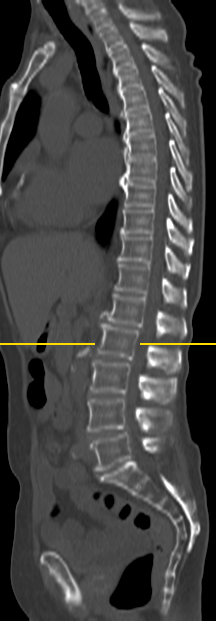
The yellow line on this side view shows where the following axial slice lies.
The line crosses the L2 vertebral body.
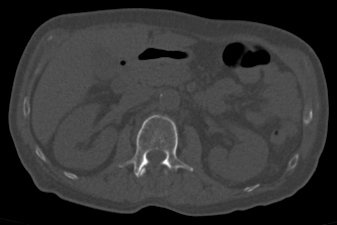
Axial CT, bone window.
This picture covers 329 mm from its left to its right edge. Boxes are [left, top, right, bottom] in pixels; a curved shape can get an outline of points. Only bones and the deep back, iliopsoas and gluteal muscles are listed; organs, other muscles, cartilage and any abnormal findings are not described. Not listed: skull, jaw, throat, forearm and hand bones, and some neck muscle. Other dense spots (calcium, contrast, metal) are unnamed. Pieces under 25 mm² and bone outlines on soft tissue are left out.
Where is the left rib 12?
At [244, 183, 261, 193].
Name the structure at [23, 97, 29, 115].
Right rib 10.
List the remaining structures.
L2: [119, 114, 192, 176]
Left paraspinal muscles: [160, 171, 222, 203]
Left rib 11: [288, 154, 298, 169]
Left psoas muscle: [182, 128, 199, 163]
Right paraspinal muscles: [85, 171, 150, 201]
Right rib 12: [63, 171, 76, 178]
Right psoas muscle: [117, 128, 130, 158]
Right rib 11: [36, 147, 45, 161]
Left rib 10: [303, 111, 312, 123]